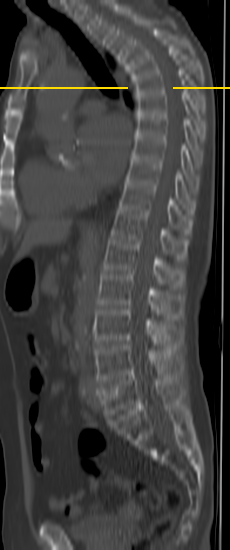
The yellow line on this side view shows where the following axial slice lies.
The slice is at T6.
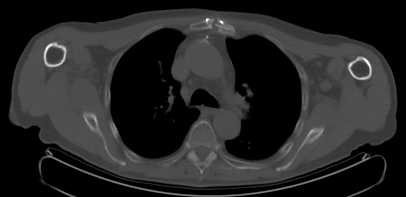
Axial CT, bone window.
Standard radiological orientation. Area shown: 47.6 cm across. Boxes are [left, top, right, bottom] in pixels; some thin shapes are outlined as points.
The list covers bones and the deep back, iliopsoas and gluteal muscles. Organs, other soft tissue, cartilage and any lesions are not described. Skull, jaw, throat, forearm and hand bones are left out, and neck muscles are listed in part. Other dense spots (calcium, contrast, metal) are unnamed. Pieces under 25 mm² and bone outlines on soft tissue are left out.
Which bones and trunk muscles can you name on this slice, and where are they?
The T6 vertebra is at [188, 121, 216, 148] and [188, 156, 215, 172]. Part of T7: [206, 152, 215, 160] and [188, 151, 197, 159]. Left 2nd rib: [267, 36, 283, 50]. The left 3rd rib is at [297, 66, 305, 79]. The left 4th rib is at [302, 93, 307, 108]. The left 5th rib is at [294, 121, 302, 135]. Left 6th rib: [280, 143, 292, 157]. Left 7th rib at outline 219,146 221,151 230,159 263,165 258,168 235,167 224,159 216,149. The right 2nd rib is at [141, 27, 157, 37]. Right 4th rib at [105, 89, 109, 105]. Right 5th rib at [110, 122, 117, 138]. Right 6th rib at [126, 151, 140, 162]. Right 7th rib at [160, 143, 188, 165]. Sternum: [191, 17, 234, 34]. Left humerus at [348, 56, 371, 79]. Right humerus: [43, 42, 66, 67]. Left scapula at outline 316,126 323,128 320,135 313,141 304,144 287,167 278,170 277,168 291,160 309,131. Right scapula: outline 84,112 94,113 108,151 115,158 124,161 124,164 119,163 109,155 102,138 85,121. The left deep back muscles are at [206, 164, 232, 177]. The right deep back muscles are at [172, 163, 197, 176].